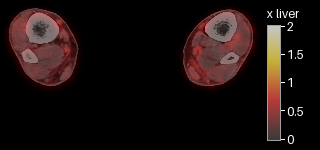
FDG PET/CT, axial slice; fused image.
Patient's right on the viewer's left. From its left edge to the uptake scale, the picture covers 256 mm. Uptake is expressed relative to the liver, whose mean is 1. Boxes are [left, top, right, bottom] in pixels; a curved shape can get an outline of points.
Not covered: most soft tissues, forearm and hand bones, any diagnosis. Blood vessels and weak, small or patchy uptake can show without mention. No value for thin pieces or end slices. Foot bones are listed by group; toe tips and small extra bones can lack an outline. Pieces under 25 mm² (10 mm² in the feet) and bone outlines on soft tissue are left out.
Lower legs.
Anatomy and uptake:
- Left fibula: [222, 51, 238, 64]
- Right fibula: [22, 48, 36, 63]
- Left tibia: [205, 11, 236, 41]; about 0.1 x liver
- Right tibia: [25, 13, 58, 44]; about 0.1 x liver